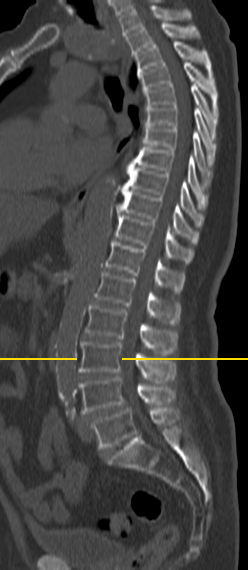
The yellow line on this side view shows where the following axial slice lies.
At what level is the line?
The line runs through the body of L3.
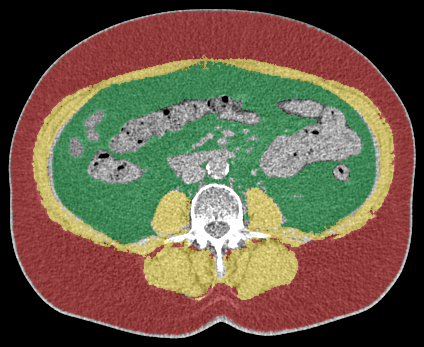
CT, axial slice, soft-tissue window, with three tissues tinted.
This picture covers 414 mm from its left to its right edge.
Tissue areas on this L3 slice:
Red: subcutaneous fat, 438 cm²
Yellow: skeletal muscle, 171 cm²
Green: visceral fat, 266 cm²